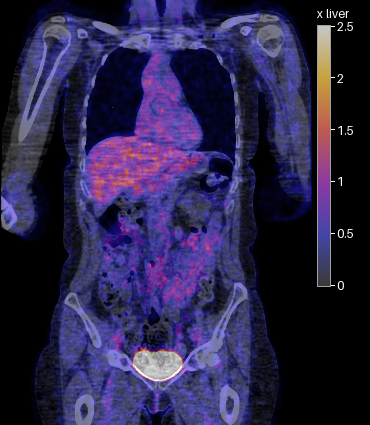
[18F]FDG PET/CT, coronal slice; fused image.
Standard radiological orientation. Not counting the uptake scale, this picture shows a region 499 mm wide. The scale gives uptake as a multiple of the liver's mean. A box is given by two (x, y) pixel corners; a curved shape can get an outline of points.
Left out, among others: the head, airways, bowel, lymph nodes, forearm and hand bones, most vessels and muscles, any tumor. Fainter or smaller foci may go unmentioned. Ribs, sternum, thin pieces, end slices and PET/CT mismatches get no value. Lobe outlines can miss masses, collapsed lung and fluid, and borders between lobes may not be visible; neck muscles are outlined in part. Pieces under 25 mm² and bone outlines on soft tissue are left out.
The plane lies in the front part of the trunk.
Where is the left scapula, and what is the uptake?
At (261, 15)-(276, 24) and (241, 23)-(250, 34); mean uptake 0.2 times the liver's.
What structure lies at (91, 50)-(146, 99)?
Right upper lobe, mean uptake 0.2 times the liver's.
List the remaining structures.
Left upper lobe: (170, 51)-(233, 132); mean uptake 0.2 times the liver's
Pulmonary artery: (162, 73)-(179, 99); mean uptake 0.8 times the liver's
Left femur: (219, 385)-(238, 424) and (206, 352)-(218, 367); mean uptake 0.3 times the liver's
Left ventricle: (163, 107)-(196, 144); mean uptake 0.7 times the liver's
Left humerus: (256, 23)-(282, 56); mean uptake 0.1 times the liver's
Left ilium, acetabulum and superior pubic ramus: outline (236, 281) (239, 281) (245, 287) (246, 298) (242, 299) (229, 314) (219, 348) (212, 348) (207, 352) (203, 367) (195, 370) (185, 368) (176, 379) (170, 382) (165, 390) (160, 390) (158, 381) (173, 377) (180, 370) (188, 355) (197, 346) (206, 343) (211, 338) (214, 328) (229, 308) (233, 294) (233, 283); mean uptake 0.3 times the liver's
Stomach: (174, 152)-(209, 179) and (127, 191)-(141, 198); mean uptake 0.7 times the liver's
Myocardium: outline (173, 106) (189, 110) (198, 120) (203, 130) (198, 146) (180, 148) (173, 146) (166, 137) (163, 117) (167, 120) (171, 135) (179, 144) (193, 144) (197, 138) (197, 126) (191, 117) (187, 113) (174, 112); mean uptake 0.7 times the liver's
Right scapula: (51, 16)-(64, 24) and (77, 29)-(85, 37); mean uptake 0.2 times the liver's
Left iliopsoas: outline (230, 292) (231, 299) (227, 310) (215, 324) (208, 338) (203, 342) (197, 342) (194, 326) (195, 306) (198, 306) (203, 316) (206, 317) (217, 312) (222, 307) and (214, 362)-(227, 392); mean uptake 0.4 times the liver's
Right lower lobe: (85, 120)-(132, 153); mean uptake 0.2 times the liver's
Pancreas: (140, 173)-(178, 195); mean uptake 0.8 times the liver's
Left thyroid lobe: (165, 0)-(170, 8)
Right middle lobe: (87, 95)-(140, 132); mean uptake 0.2 times the liver's
Right ventricle: (152, 117)-(172, 146); mean uptake 0.8 times the liver's
Right ribs: (120, 41)-(126, 46) and (101, 56)-(106, 63) and (92, 76)-(95, 85) and (84, 95)-(88, 106) and (82, 117)-(85, 126) and (82, 136)-(85, 147) and (80, 160)-(83, 170) and (80, 180)-(88, 194) and (80, 199)-(81, 204)
Left external iliac vein: (188, 325)-(195, 340)
Right femur: (74, 393)-(93, 424); mean uptake 0.2 times the liver's
Right iliopsoas: (85, 309)-(116, 348) and (90, 366)-(102, 387); mean uptake 0.4 times the liver's
Right common iliac artery: (155, 249)-(156, 254)
Right gluteus minimus: (70, 309)-(85, 346); mean uptake 0.4 times the liver's
Right humerus: outline (50, 25) (64, 26) (69, 32) (70, 41) (67, 49) (56, 64) (28, 131) (19, 141) (19, 127) (43, 56) (43, 34) and (1, 198)-(7, 210); mean uptake 0.2 times the liver's
Left ribs: (192, 42)-(204, 49) and (216, 56)-(221, 63) and (230, 73)-(234, 83) and (233, 91)-(236, 103) and (235, 114)-(238, 126) and (235, 133)-(239, 147) and (235, 154)-(239, 168) and (230, 177)-(237, 191) and (228, 199)-(232, 209)
Left lower lobe: (197, 107)-(235, 162); mean uptake 0.2 times the liver's
Left gluteus medius: (232, 300)-(248, 351); mean uptake 0.3 times the liver's
Right ilium: outline (69, 292) (75, 293) (79, 307) (95, 327) (100, 340) (98, 348) (90, 338) (80, 315) (72, 307) (65, 304) (65, 297); mean uptake 0.3 times the liver's
Right acetabulum and pubic bone: outline (110, 349) (128, 356) (135, 370) (143, 377) (156, 381) (156, 387) (151, 390) (132, 371) (122, 370) (110, 364) (105, 354); mean uptake 0.5 times the liver's
Right external iliac artery: (115, 328)-(118, 333)
Right clavicle: (129, 34)-(150, 47) and (94, 22)-(117, 33); mean uptake 0.3 times the liver's
Left clavicle: (222, 15)-(261, 28) and (174, 35)-(182, 47); mean uptake 0.3 times the liver's
Urinary bladder: (144, 365)-(177, 377); peak above 2.5 times the liver's mean, the top of the scale
Aorta: (142, 57)-(168, 113) and (159, 234)-(163, 245); mean uptake 0.8 times the liver's
Left iliac artery: (191, 322)-(194, 329)
Right atrium: (134, 97)-(159, 135); mean uptake 0.8 times the liver's
Right thyroid lobe: (150, 0)-(156, 14)
Left gluteus minimus: (226, 312)-(237, 355); mean uptake 0.2 times the liver's
Right gluteus medius: (60, 317)-(72, 354); mean uptake 0.3 times the liver's
Right external iliac vein: (117, 336)-(120, 342)
Liver: (85, 138)-(186, 217); here 1.0 times the whole liver's mean
Increased uptake in or close to the urinary bladder lies at (133, 350)-(181, 380); peak above 2.5 times the liver's mean, the top of the scale. The bladder's uptake reaches beyond its CT outline.